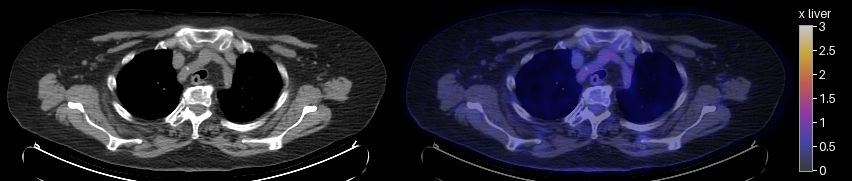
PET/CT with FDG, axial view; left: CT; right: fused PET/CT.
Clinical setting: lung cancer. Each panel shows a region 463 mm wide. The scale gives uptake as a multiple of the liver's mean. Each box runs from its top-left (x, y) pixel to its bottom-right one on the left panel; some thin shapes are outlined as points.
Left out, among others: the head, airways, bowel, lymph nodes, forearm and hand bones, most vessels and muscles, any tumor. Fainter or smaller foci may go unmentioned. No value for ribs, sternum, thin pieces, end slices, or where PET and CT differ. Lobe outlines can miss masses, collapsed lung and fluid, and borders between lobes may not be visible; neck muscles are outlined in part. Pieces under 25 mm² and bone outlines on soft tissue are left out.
Thoracic level.
Outlined structures:
Left upper lobe: (217, 53) to (280, 121); mean uptake 0.3 times the liver's
Right upper lobe: (117, 49) to (181, 119); mean uptake 0.3 times the liver's
Left deep back muscles: (200, 120) to (221, 136); mean uptake 0.3 times the liver's
Right deep back muscles: (165, 122) to (191, 139); mean uptake 0.4 times the liver's
Left clavicle: (220, 38) to (230, 49)
Right clavicle: (179, 37) to (190, 47)
Left scapula: outline (306, 106) (315, 107) (315, 110) (307, 112) (296, 125) (284, 134) (280, 147) (271, 148) (266, 142) (246, 140) (263, 139) (281, 134) (300, 118)
Right scapula: outline (70, 102) (80, 103) (88, 118) (111, 135) (127, 140) (140, 140) (121, 142) (114, 149) (109, 148) (108, 135) (91, 124) (79, 109) (70, 107) (68, 105)
Sternum: (182, 28) to (226, 42)
Vertebrae (parts of two levels): (185, 86) to (210, 106) and (171, 108) to (192, 125) and outline (206, 112) (210, 112) (210, 115) (199, 123) (197, 126) (197, 136) (194, 138) (192, 136) (193, 124) (188, 117) (191, 115) (198, 117); mean uptake 0.6 times the liver's
Right ribs: (155, 44) to (161, 49) and (121, 54) to (132, 64) and (108, 76) to (115, 90) and (164, 99) to (183, 122) and (114, 103) to (130, 120)
Left ribs: (278, 64) to (287, 79) and (275, 88) to (290, 109) and outline (269, 114) (262, 124) (245, 130) (237, 130) (224, 126) (221, 120) (225, 119) (229, 123) (236, 125) (248, 125)